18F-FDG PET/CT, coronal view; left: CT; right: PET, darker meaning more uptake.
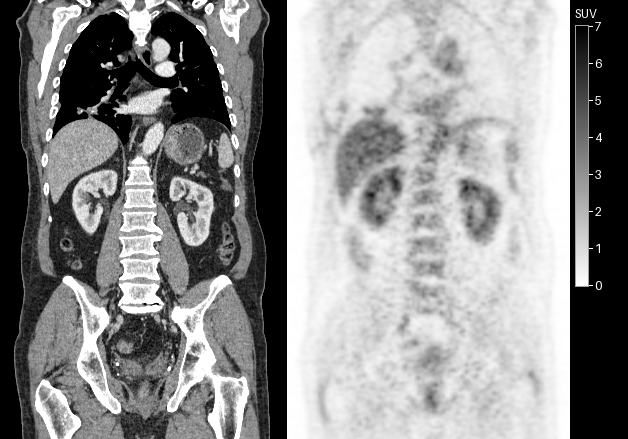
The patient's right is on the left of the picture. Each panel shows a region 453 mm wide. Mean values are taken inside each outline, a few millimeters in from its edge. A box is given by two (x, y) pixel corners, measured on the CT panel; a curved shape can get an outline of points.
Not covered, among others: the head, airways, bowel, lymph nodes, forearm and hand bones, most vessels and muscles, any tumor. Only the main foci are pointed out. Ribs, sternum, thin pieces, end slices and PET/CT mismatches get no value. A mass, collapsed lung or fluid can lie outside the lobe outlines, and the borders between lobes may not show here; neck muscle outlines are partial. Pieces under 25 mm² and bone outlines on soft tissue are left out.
The plane lies in the middle of the trunk.
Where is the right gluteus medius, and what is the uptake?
At (33, 284)-(75, 382); mean SUV 0.8.
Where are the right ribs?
At (115, 9)-(126, 16) and (77, 21)-(88, 31) and (65, 44)-(70, 51) and (59, 59)-(65, 69) and (54, 77)-(59, 87) and (52, 94)-(57, 105) and (50, 106)-(56, 118) and (46, 128)-(51, 140) and (41, 154)-(46, 166) and (43, 182)-(47, 194) and (48, 216)-(51, 220).
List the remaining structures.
Left ribs: (168, 2)-(176, 8) and (151, 11)-(157, 17) and (196, 25)-(205, 35) and (210, 46)-(216, 55) and (217, 64)-(222, 73) and (221, 81)-(226, 91) and (224, 96)-(231, 106) and (229, 113)-(234, 125) and (232, 135)-(236, 147) and (235, 165)-(239, 176) and (235, 195)-(237, 205)
Left humerus: (223, 0)-(247, 19); mean SUV 0.7
Lower lobe of the right lung: (105, 113)-(131, 142) and outline (108, 88) (105, 90) (103, 95) (93, 99) (89, 98) (84, 101) (77, 101) (71, 106) (64, 105) (78, 99) (86, 98) (90, 94) (94, 94) (95, 92) and outline (58, 111) (59, 118) (63, 121) (67, 121) (60, 126) (52, 135) (52, 129) (54, 128) (54, 124) (56, 123) (56, 114) and (120, 96)-(124, 99); mean SUV 1.0
Pulmonary artery: (158, 62)-(175, 76); mean SUV 3.0
Right femur: (35, 380)-(80, 438); mean SUV 0.8
Aorta: (143, 122)-(163, 153) and (152, 39)-(169, 60); mean SUV 3.3
Left clavicle: (193, 0)-(206, 7)
Middle lobe of the right lung: outline (84, 92) (94, 93) (90, 93) (86, 97) (78, 98) (61, 106) (59, 98) (74, 96) (75, 94) (83, 94)
Left iliopsoas muscle: outline (157, 202) (165, 212) (173, 229) (185, 262) (186, 282) (184, 290) (191, 289) (193, 285) (197, 284) (206, 287) (206, 291) (191, 304) (185, 305) (181, 301) (181, 293) (167, 281) (162, 269) (160, 239) (162, 238) (163, 230) (156, 218) (159, 209); mean SUV 0.8
Left gluteus medius: (213, 285)-(251, 370); mean SUV 0.8
Pancreas: (196, 172)-(205, 177)
Lower lobe of the left lung: (171, 97)-(229, 128); mean SUV 0.9
Right psoas muscle: (97, 199)-(121, 288); mean SUV 0.8
Left gluteus minimus: outline (207, 315) (213, 336) (231, 365) (231, 370) (227, 370) (221, 365) (207, 339) (204, 331) (205, 317); mean SUV 1.3
Right clavicle: (75, 0)-(89, 6)
Stomach with its contents: (164, 122)-(205, 164); mean SUV 2.1
Sacrum: (121, 304)-(159, 312) and (102, 309)-(108, 321) and (171, 309)-(175, 317)
Right kidney: (73, 169)-(116, 233); mean SUV 4.0
Right gluteus minimus: (62, 356)-(74, 372) and (78, 332)-(81, 341)
Right pelvic bone: outline (66, 275) (72, 276) (84, 289) (84, 294) (88, 301) (100, 308) (105, 325) (96, 337) (95, 344) (105, 373) (107, 389) (119, 403) (119, 411) (115, 413) (101, 404) (87, 380) (78, 371) (77, 360) (84, 342) (84, 324) (82, 323) (81, 307) (73, 289) (62, 280); mean SUV 1.1
Right gluteus maximus: (32, 352)-(35, 364)
Right iliopsoas muscle: (82, 283)-(98, 301)
Left atrium: (131, 94)-(157, 110); mean SUV 3.1
Left iliac bone, acetabulum and ischium: outline (221, 274) (226, 276) (230, 283) (225, 284) (220, 289) (202, 315) (202, 331) (215, 361) (199, 381) (187, 388) (175, 410) (169, 411) (167, 410) (167, 401) (176, 391) (179, 369) (181, 368) (187, 342) (185, 333) (176, 322) (177, 309) (178, 307) (191, 308) (201, 302) (209, 293) (211, 282); mean SUV 1.2
Upper lobe of the left lung: (151, 12)-(223, 102); mean SUV 0.8
Spleen: (217, 133)-(233, 168); mean SUV 2.2
Upper lobe of the right lung: (59, 13)-(131, 97); mean SUV 0.6
Left kidney: (169, 177)-(212, 245); mean SUV 3.6
Liver: (47, 118)-(117, 203); mean SUV 3.7
Left femur: (204, 366)-(247, 438); mean SUV 0.8
Right scapula: outline (74, 3) (79, 4) (80, 11) (78, 15) (70, 17) (59, 32) (42, 91) (39, 95) (38, 83) (41, 78) (41, 61) (45, 47) (51, 38) (52, 14) (56, 7) (60, 5) (69, 6) and (38, 0)-(47, 1); mean SUV 1.1
Left scapula: (219, 7)-(238, 42) and (205, 2)-(212, 13); mean SUV 1.0
Vertebrae (parts of 10 levels): (117, 0)-(133, 7) and (145, 0)-(163, 6) and (140, 9)-(147, 12) and (129, 12)-(149, 29) and (134, 30)-(147, 42) and (132, 156)-(145, 163) and (128, 167)-(152, 183) and (124, 189)-(155, 207) and (120, 212)-(158, 230) and (120, 235)-(159, 256) and (120, 259)-(159, 279) and (118, 283)-(162, 303); mean SUV 2.6
Portal or splenic vein: (190, 165)-(198, 173)
Increased uptake in or close to the left kidney lies at (176, 185)-(180, 189); SUV up to 6.3 here. On PET there is increased uptake at (80, 192)-(86, 196) and (104, 175)-(110, 188), in or next to the right kidney (highest among them: SUV up to 6.4 here).